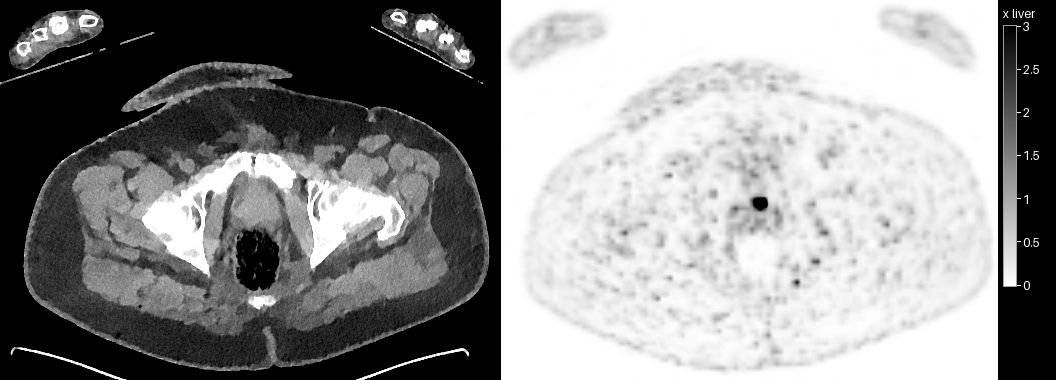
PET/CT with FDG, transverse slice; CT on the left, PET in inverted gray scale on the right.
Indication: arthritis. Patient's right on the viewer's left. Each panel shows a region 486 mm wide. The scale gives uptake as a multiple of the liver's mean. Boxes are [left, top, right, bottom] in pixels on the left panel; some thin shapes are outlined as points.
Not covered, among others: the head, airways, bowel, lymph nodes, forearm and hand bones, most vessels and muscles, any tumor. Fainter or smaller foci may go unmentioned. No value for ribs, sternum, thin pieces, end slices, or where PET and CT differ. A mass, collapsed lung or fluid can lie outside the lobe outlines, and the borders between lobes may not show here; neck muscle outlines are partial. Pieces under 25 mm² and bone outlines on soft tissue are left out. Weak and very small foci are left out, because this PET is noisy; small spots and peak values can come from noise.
Pelvis.
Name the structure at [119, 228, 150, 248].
Right gluteus minimus.
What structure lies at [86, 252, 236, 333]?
Right gluteus maximus, mean uptake 0.2 times the liver's.
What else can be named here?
Right iliopsoas: [137, 165, 172, 190]; mean uptake 0.2 times the liver's
Coccyx or lowest sacrum: [250, 297, 274, 309]
Right gluteus medius: [80, 197, 124, 254]; mean uptake 0.3 times the liver's
Right femoral artery: [169, 157, 178, 165]
Right hip bone: outline 243,151 249,153 251,159 249,170 237,173 226,185 225,192 207,196 203,205 202,249 208,265 208,273 204,273 169,252 166,246 198,224 200,214 197,208 184,200 181,191 199,184 219,170 232,154; mean uptake 0.4 times the liver's
Right femoral vein: [179, 158, 193, 171]
Left femoral vein: [314, 145, 330, 162]; mean uptake 0.7 times the liver's
Left pubic bone: [255, 153, 296, 189]; mean uptake 0.7 times the liver's
Left hip bone around the acetabulum: [307, 179, 346, 267]; mean uptake 0.6 times the liver's
Left iliopsoas: [342, 154, 376, 188]; mean uptake 0.1 times the liver's
Left gluteus maximus: [288, 232, 441, 328]; mean uptake 0.2 times the liver's
Left femur: [320, 182, 405, 239]; mean uptake 0.3 times the liver's
Right femur: [140, 193, 194, 243]; mean uptake 0.2 times the liver's
There is also increased uptake at [251, 197, 266, 210] (peak above 3 times the liver's mean, the top of the scale).